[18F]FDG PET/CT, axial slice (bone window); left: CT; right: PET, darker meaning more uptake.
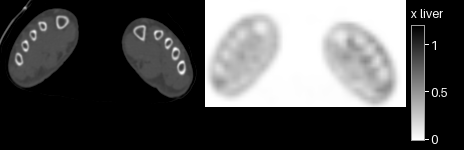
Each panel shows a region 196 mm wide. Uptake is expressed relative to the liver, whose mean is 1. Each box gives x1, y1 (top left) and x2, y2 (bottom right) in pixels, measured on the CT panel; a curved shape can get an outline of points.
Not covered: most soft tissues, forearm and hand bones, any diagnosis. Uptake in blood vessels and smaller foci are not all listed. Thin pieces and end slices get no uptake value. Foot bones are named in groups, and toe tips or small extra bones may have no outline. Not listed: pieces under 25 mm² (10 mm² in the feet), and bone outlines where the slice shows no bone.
Ankle or foot level.
Left metatarsal bones, outline 156,29 161,30 179,49 185,63 183,75 177,72 176,64 163,42 153,37 153,31 and x1=133 y1=25 x2=146 y2=41, mean uptake 0.3 times the liver's. Right metatarsal bones: outline 40,21 46,22 47,28 39,31 36,39 29,43 28,50 23,53 23,63 18,66 15,62 15,55 21,50 22,41 29,37 30,31 35,29 and x1=55 y1=15 x2=69 y2=29.